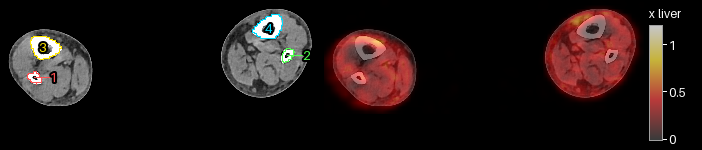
[18F]FDG PET/CT, axial view; left: CT; right: fused PET/CT.
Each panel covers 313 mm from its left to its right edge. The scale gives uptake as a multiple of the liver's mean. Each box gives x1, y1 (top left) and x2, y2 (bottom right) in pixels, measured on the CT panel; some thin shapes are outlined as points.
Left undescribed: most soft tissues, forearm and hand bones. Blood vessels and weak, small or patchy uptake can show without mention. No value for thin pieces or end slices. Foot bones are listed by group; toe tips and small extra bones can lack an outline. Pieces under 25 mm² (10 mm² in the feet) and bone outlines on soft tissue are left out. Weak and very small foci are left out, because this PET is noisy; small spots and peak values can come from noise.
Lower legs.
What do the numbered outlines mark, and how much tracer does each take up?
1: right fibula
2: left fibula
3: right tibia, mean uptake 0.3 times the liver's
4: left tibia, mean uptake 0.1 times the liver's